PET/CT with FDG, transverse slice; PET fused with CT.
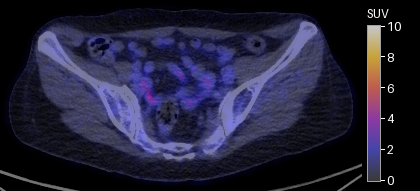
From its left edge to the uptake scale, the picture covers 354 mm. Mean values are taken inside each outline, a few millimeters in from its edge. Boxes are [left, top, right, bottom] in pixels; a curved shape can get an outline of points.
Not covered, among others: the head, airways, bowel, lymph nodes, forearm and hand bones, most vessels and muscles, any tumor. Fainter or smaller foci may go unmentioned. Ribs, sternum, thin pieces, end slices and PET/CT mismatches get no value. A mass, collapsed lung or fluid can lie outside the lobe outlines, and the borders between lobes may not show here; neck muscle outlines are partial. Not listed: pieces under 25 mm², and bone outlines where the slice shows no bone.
The slice passes through the pelvis.
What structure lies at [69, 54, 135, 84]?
Right iliopsoas, SUVmean about 0.8.
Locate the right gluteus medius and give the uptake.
At [38, 57, 106, 119]; SUVmean about 0.7.
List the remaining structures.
Left gluteus minimus: outline 305,48 307,52 301,63 279,81 267,86 269,80
Right gluteus minimus: [54, 63, 72, 76]
Right iliac artery: [133, 61, 140, 69]
Left iliopsoas: outline 291,38 293,41 286,52 257,76 241,81 232,74 230,66 236,60 264,55; SUVmean about 0.7
Left ilium: outline 304,21 312,23 317,31 285,66 264,82 245,117 226,134 221,116 228,95 268,70 288,50; SUVmean about 1.4
Sacrum: outline 128,93 136,99 142,129 150,140 159,144 189,144 193,156 178,160 167,158 161,152 149,152 135,142 136,118 and [201, 126, 224, 154] and [219, 99, 225, 111]; SUVmean about 1.3
Left iliac artery: [224, 66, 230, 70]
Left gluteus maximus: outline 295,102 300,103 301,111 290,124 263,134 229,153 221,151 225,144 260,117; SUVmean about 0.6
Right ilium: outline 48,31 54,34 69,59 88,75 127,89 135,120 132,139 112,122 91,84 38,48 40,36; SUVmean about 1.4
Right gluteus maximus: outline 63,111 78,113 106,127 138,147 142,156 132,156 72,129 61,119; SUVmean about 0.6
Left iliac vein: [223, 71, 233, 83]
Left gluteus medius: outline 314,47 319,50 320,61 312,85 302,94 258,112 257,107 270,88 294,71; SUVmean about 0.8
Right iliac vein: [133, 72, 140, 80]